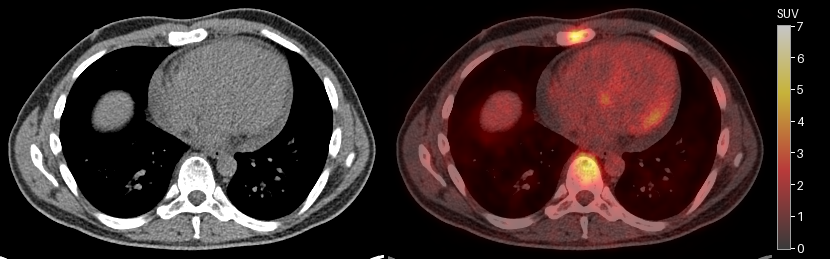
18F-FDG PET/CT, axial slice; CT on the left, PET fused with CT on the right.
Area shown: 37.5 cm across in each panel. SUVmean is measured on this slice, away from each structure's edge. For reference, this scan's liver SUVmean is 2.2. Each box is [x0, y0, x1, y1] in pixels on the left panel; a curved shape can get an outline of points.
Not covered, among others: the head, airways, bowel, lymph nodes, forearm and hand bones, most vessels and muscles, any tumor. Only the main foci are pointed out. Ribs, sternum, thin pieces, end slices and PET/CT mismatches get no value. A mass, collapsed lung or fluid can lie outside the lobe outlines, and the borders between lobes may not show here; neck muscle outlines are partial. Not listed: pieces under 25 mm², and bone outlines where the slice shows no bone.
Lower chest and upper abdomen.
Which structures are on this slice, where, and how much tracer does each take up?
Liver: [98, 95, 128, 123]. Left lower lobe [228, 115, 331, 219]: SUVmean 0.7, well below the liver. Right lower lobe, [60, 101, 184, 217], SUVmean 0.7, well below the liver. Right middle lobe, [66, 46, 173, 108], SUVmean 0.5, well below the liver. Left upper lobe, [285, 52, 331, 127], SUVmean 0.4, well below the liver. Myocardium, outline 258,49 276,52 287,64 288,71 287,113 281,127 265,139 246,136 240,131 264,128 274,117 279,102 280,74 273,60 268,57 252,60 227,90 215,97 213,103 209,102 209,95 229,69 240,58, SUVmean 1.6, below the liver. Left atrium, [192, 109, 237, 143], SUVmean 1.5, below the liver. Right atrium, [149, 72, 207, 128], SUVmean 1.3, below the liver. The left ventricle is at [212, 58, 279, 130], SUVmean 1.9, similar to the liver. Right ventricle, [180, 40, 259, 97], SUVmean 1.6, below the liver. The aorta is at [217, 154, 237, 176], SUVmean 1.7, below the liver. Left deep back muscles, [202, 215, 241, 237], SUVmean 0.7. Right deep back muscles, [149, 215, 191, 237], SUVmean 0.7. Left scapula: [346, 154, 353, 165]. The right scapula is at [31, 145, 56, 184]. Sternum: [169, 28, 205, 45]. Vertebrae (parts of two levels), [162, 157, 228, 220] and [192, 217, 199, 233], SUVmean 1.6 away from the focus. Right ribs: [72, 52, 102, 77] and [54, 97, 64, 117] and [51, 135, 60, 154] and [61, 166, 76, 194] and [167, 185, 178, 200] and [156, 204, 167, 214] and [100, 215, 150, 228]. Left ribs at [263, 31, 301, 53] and [325, 80, 338, 108] and [329, 129, 339, 156] and [299, 172, 327, 213] and outline 217,187 238,212 256,221 273,223 274,227 270,230 258,230 232,218 214,195.
Focal uptake at the edge of the sternum, at [181, 29, 195, 41]: peak SUV 5.7 in this picture. A focus of increased uptake lies at the edge of the spine, at [187, 152, 212, 179]; peak SUV 5.4 in this picture. At the edge of a vertebra, degenerative change or muscle can take up FDG; infection, inflammation or a tumor can look the same.